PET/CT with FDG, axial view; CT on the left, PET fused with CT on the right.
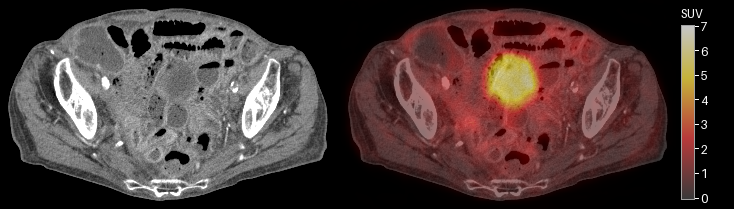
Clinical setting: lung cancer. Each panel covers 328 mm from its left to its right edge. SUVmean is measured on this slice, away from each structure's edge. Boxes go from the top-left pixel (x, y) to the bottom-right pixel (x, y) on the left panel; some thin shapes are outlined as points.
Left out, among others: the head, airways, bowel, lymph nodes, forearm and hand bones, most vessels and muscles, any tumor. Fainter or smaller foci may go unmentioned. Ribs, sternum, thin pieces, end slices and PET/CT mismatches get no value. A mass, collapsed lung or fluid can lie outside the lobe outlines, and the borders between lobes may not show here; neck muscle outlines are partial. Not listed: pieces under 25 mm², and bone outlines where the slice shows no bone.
The slice passes through the pelvis.
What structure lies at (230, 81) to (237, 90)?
Left external iliac artery.
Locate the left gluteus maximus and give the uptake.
Outline (309, 121) (311, 134) (300, 149) (279, 160) (221, 178) (224, 171) (239, 162) (291, 138); SUVmean 0.6.
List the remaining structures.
Left ilium: (243, 59) to (280, 137); SUVmean 0.8
Right iliopsoas: (67, 58) to (97, 95) and (56, 51) to (65, 57); SUVmean 1.3
Sacrum: (126, 179) to (208, 197); SUVmean 0.7
Right gluteus maximus: outline (33, 130) (51, 136) (114, 171) (122, 179) (123, 186) (89, 170) (39, 154) (33, 143); SUVmean 0.7
Right gluteus minimus: outline (39, 61) (49, 65) (52, 94) (74, 126) (70, 127) (53, 114) (42, 101) (38, 87); SUVmean 0.6
Left gluteus minimus: outline (290, 64) (297, 67) (294, 101) (271, 126) (266, 127) (266, 122) (283, 100) (286, 68); SUVmean 0.9
Right external iliac vein: (101, 88) to (111, 100)
Left gluteus medius: outline (303, 68) (309, 71) (314, 84) (314, 106) (309, 120) (292, 134) (260, 146) (258, 142) (298, 106); SUVmean 0.7
Right hip bone: (55, 59) to (95, 138); SUVmean 0.8
Right gluteus medius: outline (26, 68) (32, 71) (35, 100) (50, 118) (69, 131) (78, 146) (30, 127) (18, 98) (19, 75); SUVmean 0.7
Right external iliac artery: (101, 76) to (109, 87)
Left external iliac vein: (229, 91) to (238, 106)
Left iliopsoas: outline (278, 48) (285, 50) (285, 55) (282, 58) (270, 57) (259, 80) (251, 89) (243, 92) (239, 87) (239, 78); SUVmean 1.1
There is increased uptake at (148, 55) to (195, 105) (peak SUV 6.3 in this picture).